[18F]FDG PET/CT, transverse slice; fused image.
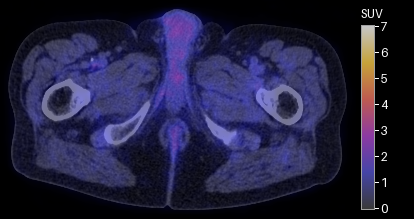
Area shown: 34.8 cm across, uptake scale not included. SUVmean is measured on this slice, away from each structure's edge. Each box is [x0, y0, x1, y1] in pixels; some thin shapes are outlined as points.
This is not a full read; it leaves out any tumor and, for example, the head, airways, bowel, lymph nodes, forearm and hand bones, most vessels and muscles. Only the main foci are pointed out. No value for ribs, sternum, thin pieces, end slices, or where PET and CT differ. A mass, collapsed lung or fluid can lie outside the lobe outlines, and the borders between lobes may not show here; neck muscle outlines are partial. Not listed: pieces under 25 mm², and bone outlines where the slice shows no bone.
Pelvic level.
The left gluteus maximus is at [210, 138, 310, 191], mean SUV 0.7. The right gluteus maximus is at [36, 134, 132, 185], mean SUV 0.7. Left ischiopubic ramus and ischium: outline 204,114 228,132 233,130 235,132 235,137 229,145 211,133 205,122. The right ischiopubic ramus and ischium are at outline 148,100 146,114 137,129 117,145 107,142 105,127 129,120, mean SUV 0.8. The left femur is at [257, 84, 302, 125], mean SUV 0.6. Right femur, [41, 79, 89, 121], mean SUV 0.5.